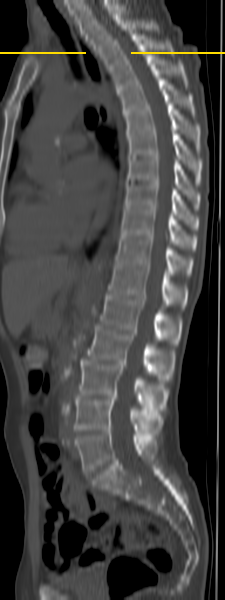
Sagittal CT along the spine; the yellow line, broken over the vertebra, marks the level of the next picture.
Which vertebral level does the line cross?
The slice is at T3.
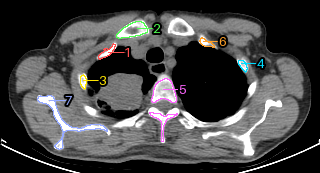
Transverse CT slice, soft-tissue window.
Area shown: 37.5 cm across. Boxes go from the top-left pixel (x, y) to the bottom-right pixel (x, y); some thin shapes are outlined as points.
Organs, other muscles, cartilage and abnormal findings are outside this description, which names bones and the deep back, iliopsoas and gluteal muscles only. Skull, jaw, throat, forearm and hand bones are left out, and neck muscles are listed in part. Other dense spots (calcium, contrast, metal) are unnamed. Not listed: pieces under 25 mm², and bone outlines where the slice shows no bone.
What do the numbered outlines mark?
1: right 1st rib
2: right clavicle
3: right 2nd rib
4: left 2nd rib
5: T3 vertebra
6: left 1st rib
7: right scapula
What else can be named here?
Part of T4: (180, 118) to (192, 128) and (136, 120) to (143, 126) and (168, 108) to (177, 113) and (149, 108) to (158, 112)
Left 3rd rib: (248, 83) to (255, 96)
Left 4th rib: outline (180, 109) (197, 121) (206, 123) (220, 122) (243, 109) (244, 111) (232, 123) (200, 126) (198, 124) (194, 125)
Right 3rd rib: (86, 106) to (96, 115)
Right 4th rib: (114, 111) to (144, 127)
Left clavicle: (168, 19) to (194, 35)
Left scapula: outline (269, 99) (279, 101) (281, 105) (269, 107) (263, 120) (251, 131) (251, 154) (244, 152) (243, 142) (235, 137) (222, 133) (204, 137) (208, 132) (218, 131) (242, 135) (260, 120)
Left deep back muscles: (167, 120) to (188, 141)
Right deep back muscles: (133, 119) to (157, 140)